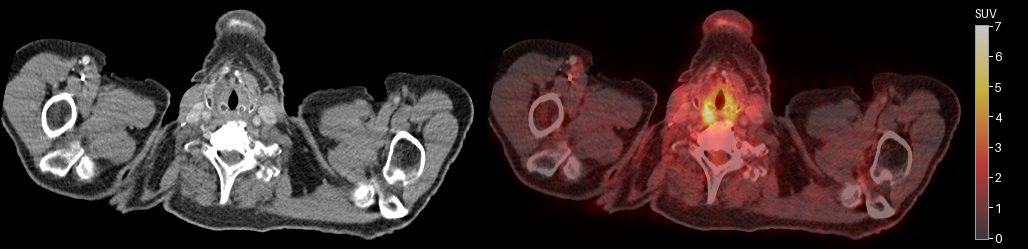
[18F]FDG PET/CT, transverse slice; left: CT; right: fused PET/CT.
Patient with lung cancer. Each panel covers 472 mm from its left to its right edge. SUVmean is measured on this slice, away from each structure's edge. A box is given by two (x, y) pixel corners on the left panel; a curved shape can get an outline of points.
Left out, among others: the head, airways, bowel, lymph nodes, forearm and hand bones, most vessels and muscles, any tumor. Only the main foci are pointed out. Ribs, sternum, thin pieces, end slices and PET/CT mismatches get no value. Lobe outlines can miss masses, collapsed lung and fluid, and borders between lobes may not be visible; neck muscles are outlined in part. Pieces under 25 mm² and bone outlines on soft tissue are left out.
Lower neck.
Outlined structures:
Left paraspinal muscles (part): (234, 173)-(265, 203); mean SUV 1.4
Right paraspinal muscles (part): (188, 164)-(216, 197); mean SUV 1.4
Left clavicle: (354, 183)-(374, 204); mean SUV 0.9
Right clavicle: (77, 155)-(93, 176)
Left humerus: (383, 131)-(425, 185); mean SUV 0.6
Right humerus: (41, 93)-(75, 138); mean SUV 1.0
Left scapula: (371, 180)-(405, 218); mean SUV 0.6
Right scapula: (40, 138)-(82, 176); mean SUV 0.7
Vertebrae (parts of three levels): (214, 122)-(245, 140) and outline (211, 135) (221, 141) (247, 136) (248, 147) (260, 150) (256, 164) (234, 176) (227, 200) (223, 203) (220, 201) (220, 175) (211, 159) (200, 151) (186, 149) (192, 141) (213, 147) and (257, 165)-(270, 180); mean SUV 1.7
Left rib: (256, 142)-(278, 153) and (274, 168)-(279, 174)
A focus of increased uptake lies in the lower neck, near the midline, next to the spine, at (214, 97)-(228, 125); peak above the display maximum of SUV 7. There is a focus of increased uptake in the lower neck, left of the midline, next to the spine (SUV up to 5.0 here), at (234, 91)-(249, 124).